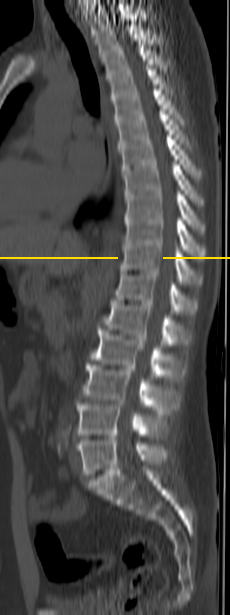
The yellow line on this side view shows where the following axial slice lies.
The line crosses the T11 vertebral body.
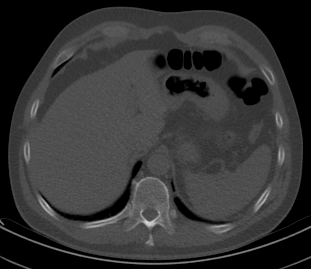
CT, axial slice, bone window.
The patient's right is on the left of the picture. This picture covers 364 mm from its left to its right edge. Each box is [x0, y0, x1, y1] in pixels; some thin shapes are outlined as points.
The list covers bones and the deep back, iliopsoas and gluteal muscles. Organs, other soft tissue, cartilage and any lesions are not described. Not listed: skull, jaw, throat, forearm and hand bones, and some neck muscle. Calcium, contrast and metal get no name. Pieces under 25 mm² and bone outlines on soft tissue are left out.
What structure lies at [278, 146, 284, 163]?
Left rib 9.
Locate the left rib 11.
At [205, 224, 233, 233] and [170, 209, 176, 218].
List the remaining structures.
T11: [123, 177, 174, 233]
Left rib 8: [275, 112, 282, 127]
Left paraspinal muscles: [154, 226, 207, 246]
Right paraspinal muscles: [94, 226, 145, 243]
Right rib 7: [54, 55, 63, 65]
Right rib 11: outline 128,204 131,208 130,213 114,222 87,228 81,226 85,223 111,218 119,214
Left rib 7: [261, 66, 274, 84]
Left rib 10: [254, 187, 270, 211]
Right rib 10: [37, 195, 56, 218]
Right rib 9: [24, 141, 28, 162]
Right rib 8: [31, 99, 38, 117]
Part of T10: [147, 237, 152, 245]